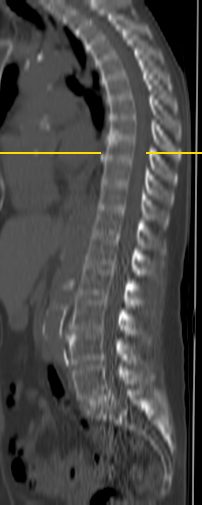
Sagittal CT along the spine; the yellow line, broken over the vertebra, marks the level of the next picture.
The slice is at T9.
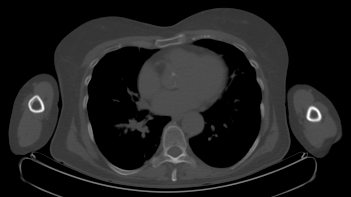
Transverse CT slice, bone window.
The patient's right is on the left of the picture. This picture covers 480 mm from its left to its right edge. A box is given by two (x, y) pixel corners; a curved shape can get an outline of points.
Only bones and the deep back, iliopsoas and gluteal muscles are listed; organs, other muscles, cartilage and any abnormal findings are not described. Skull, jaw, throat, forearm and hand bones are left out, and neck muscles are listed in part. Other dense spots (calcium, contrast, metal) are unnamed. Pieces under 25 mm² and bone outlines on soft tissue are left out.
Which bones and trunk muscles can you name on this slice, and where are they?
The part of T8 is at (172, 169)-(175, 180). T9: (152, 126)-(195, 167). Left rib 5: (235, 44)-(246, 52). The left rib 6 is at (250, 60)-(257, 69). Left rib 7 at (257, 78)-(263, 89). The left rib 8 is at (260, 104)-(263, 117). The left rib 9 is at (231, 138)-(258, 169). The right rib 5 is at (89, 60)-(97, 67). Right rib 6 at (85, 76)-(90, 85). Right rib 7: (83, 96)-(87, 108). The right rib 8 is at (88, 124)-(93, 142). Right rib 9 at (110, 165)-(139, 174). Sternum: (155, 35)-(182, 46). The left humerus is at (306, 105)-(321, 121). The right humerus is at (28, 95)-(44, 112). Left paraspinal muscles at (178, 165)-(207, 178). Right paraspinal muscles at (145, 165)-(170, 177).